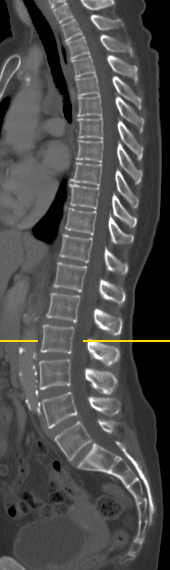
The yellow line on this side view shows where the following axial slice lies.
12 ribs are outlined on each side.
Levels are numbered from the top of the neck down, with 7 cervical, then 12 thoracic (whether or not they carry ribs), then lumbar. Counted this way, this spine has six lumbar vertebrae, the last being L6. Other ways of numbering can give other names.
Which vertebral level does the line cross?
The line runs through the body of L3.
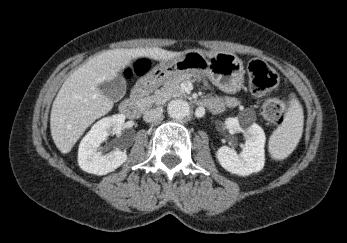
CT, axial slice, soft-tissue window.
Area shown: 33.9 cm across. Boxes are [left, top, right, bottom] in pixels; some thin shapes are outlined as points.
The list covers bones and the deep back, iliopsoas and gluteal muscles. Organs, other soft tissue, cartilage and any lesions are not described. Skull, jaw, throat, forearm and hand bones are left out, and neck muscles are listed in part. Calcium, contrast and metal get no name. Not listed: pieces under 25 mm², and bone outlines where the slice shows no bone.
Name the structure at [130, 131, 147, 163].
Right psoas.
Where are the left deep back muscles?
At [177, 176, 233, 212].
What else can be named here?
L3 vertebra: [133, 122, 209, 177]
Left psoas: [194, 131, 213, 167]
Right deep back muscles: [102, 173, 165, 209]